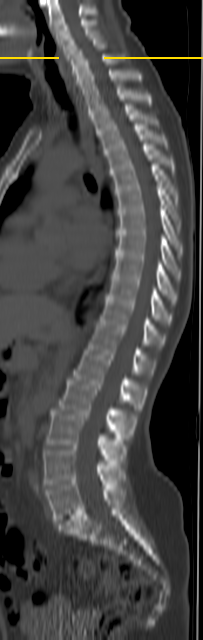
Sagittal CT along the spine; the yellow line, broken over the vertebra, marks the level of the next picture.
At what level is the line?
The line crosses the C5 vertebral body.
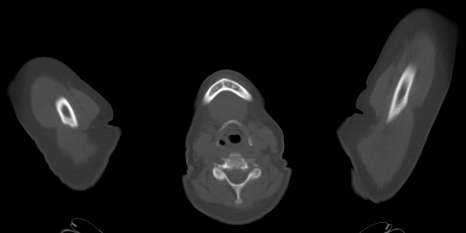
Axial CT, bone window.
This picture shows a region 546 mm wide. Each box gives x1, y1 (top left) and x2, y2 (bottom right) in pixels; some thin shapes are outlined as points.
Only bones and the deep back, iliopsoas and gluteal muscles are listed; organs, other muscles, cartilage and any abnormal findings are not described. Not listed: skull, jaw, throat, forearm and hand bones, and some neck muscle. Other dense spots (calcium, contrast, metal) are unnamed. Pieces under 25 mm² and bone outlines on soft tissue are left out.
| Structure | Location |
|---|---|
| part of C4 | x1=231 y1=154 x2=239 y2=156 |
| C5 | outline 221,156 231,159 253,159 253,163 257,165 248,162 245,169 220,169 218,173 223,177 220,180 213,175 213,164 223,164 |
| part of C6 | outline 254,168 258,168 260,174 245,183 239,191 241,201 235,203 236,192 219,171 230,182 240,184 |
| left humerus | x1=388 y1=63 x2=416 y2=119 |
| right humerus | x1=54 y1=95 x2=77 y2=126 |
| left paraspinal muscles (part) | x1=243 y1=184 x2=261 y2=200 |
| right paraspinal muscles (part) | x1=211 y1=184 x2=229 y2=199 |